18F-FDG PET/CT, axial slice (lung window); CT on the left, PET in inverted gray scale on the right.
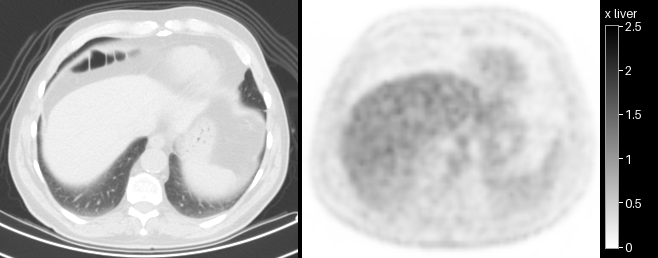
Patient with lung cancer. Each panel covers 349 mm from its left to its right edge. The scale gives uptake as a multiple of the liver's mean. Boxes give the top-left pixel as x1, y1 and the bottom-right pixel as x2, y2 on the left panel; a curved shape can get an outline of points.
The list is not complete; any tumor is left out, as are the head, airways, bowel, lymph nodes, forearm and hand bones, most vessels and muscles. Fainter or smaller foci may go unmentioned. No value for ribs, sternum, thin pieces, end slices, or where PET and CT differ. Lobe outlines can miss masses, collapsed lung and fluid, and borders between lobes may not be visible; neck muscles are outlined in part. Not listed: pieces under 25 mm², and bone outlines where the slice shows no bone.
Lower chest and upper abdomen.
Liver x1=45 y1=75 x2=150 y2=179 and x1=172 y1=121 x2=189 y2=131 and x1=190 y1=110 x2=194 y2=119 and x1=152 y1=79 x2=157 y2=87: here 0.9 times the whole liver's mean. Lower lobe of the left lung, outline 170,154 175,154 180,160 182,177 197,196 219,200 231,196 250,183 230,208 208,217 188,217 170,204 165,192 and x1=259 y1=147 x2=264 y2=164, about 0.4 x liver. The lower lobe of the right lung is at outline 37,133 40,136 41,158 50,173 59,182 72,187 93,183 137,138 145,137 146,142 144,150 131,166 125,191 118,204 107,213 87,217 63,208 50,192 37,160 and x1=37 y1=119 x2=40 y2=131, about 0.5 x liver. Middle lobe of the right lung at outline 97,37 111,37 113,39 96,42 86,47 81,53 73,56 59,68 60,64 69,55 87,41. Upper lobe of the left lung at x1=238 y1=69 x2=266 y2=110. The spleen is at x1=186 y1=162 x2=235 y2=193. The stomach with its contents is at x1=181 y1=119 x2=216 y2=164, about 0.4 x liver. Heart muscle: x1=197 y1=60 x2=219 y2=95. Right ventricle, x1=163 y1=46 x2=205 y2=88, about 0.6 x liver. The aorta is at x1=141 y1=148 x2=167 y2=172, about 0.7 x liver. IVC: x1=131 y1=120 x2=154 y2=136. The left paraspinal muscles are at x1=148 y1=219 x2=191 y2=235, about 0.3 x liver. The right paraspinal muscles are at x1=93 y1=218 x2=139 y2=234, about 0.3 x liver. Sternum: x1=159 y1=30 x2=166 y2=35. The vertebra is at x1=127 y1=174 x2=161 y2=204 and x1=129 y1=209 x2=157 y2=224, about 0.5 x liver. Right ribs: x1=39 y1=81 x2=44 y2=96 and x1=31 y1=122 x2=35 y2=137 and x1=34 y1=161 x2=42 y2=180 and x1=61 y1=210 x2=85 y2=223. Left ribs: x1=264 y1=92 x2=270 y2=107 and x1=267 y1=133 x2=271 y2=147 and x1=251 y1=170 x2=262 y2=188 and x1=200 y1=215 x2=225 y2=227.